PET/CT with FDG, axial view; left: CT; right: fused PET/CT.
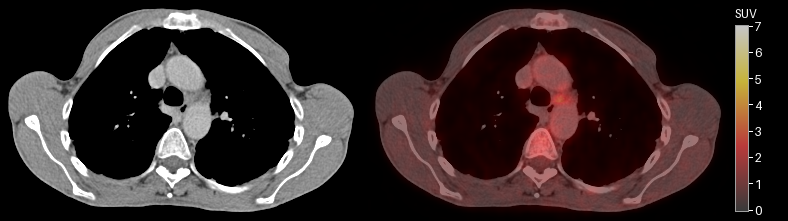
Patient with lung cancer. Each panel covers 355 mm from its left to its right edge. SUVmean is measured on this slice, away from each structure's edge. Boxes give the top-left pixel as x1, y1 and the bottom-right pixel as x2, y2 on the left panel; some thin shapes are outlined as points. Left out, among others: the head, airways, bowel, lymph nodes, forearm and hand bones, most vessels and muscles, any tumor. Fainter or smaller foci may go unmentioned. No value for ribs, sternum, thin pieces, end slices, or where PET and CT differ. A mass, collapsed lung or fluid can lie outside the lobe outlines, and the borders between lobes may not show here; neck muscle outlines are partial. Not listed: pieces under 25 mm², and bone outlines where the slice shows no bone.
Thoracic level.
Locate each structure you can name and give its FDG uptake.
[{"structure": "left lower lobe", "location": "x1=195 y1=140 x2=268 y2=185", "uptake": "SUVmean 0.5"}, {"structure": "left upper lobe", "location": "x1=174 y1=29 x2=293 y2=166", "uptake": "SUVmean 0.4"}, {"structure": "right upper lobe", "location": "x1=69 y1=27 x2=176 y2=177", "uptake": "SUVmean 0.4"}, {"structure": "aorta", "location": "x1=166 y1=55 x2=204 y2=90 and x1=183 y1=103 x2=211 y2=139", "uptake": "SUVmean 1.4"}, {"structure": "left deep back muscles", "location": "x1=175 y1=178 x2=205 y2=197", "uptake": "SUVmean 0.9"}, {"structure": "right deep back muscles", "location": "x1=138 y1=177 x2=167 y2=196", "uptake": "SUVmean 0.8"}, {"structure": "left scapula", "location": "outline 322,135 328,136 329,142 314,152 304,169 286,180 279,187 271,202 258,201 269,197 286,178 307,162 317,139"}, {"structure": "right scapula", "location": "outline 31,115 37,118 42,138 51,155 63,165 71,180 92,196 73,192 63,168 49,156 38,133 25,122 25,119"}, {"structure": "sternum", "location": "x1=165 y1=13 x2=198 y2=29"}, {"structure": "vertebra", "location": "x1=158 y1=127 x2=190 y2=159 and x1=157 y1=167 x2=188 y2=186", "uptake": "SUVmean 2.2"}, {"structure": "right ribs", "location": "x1=95 y1=32 x2=131 y2=66 and x1=63 y1=100 x2=71 y2=119 and x1=61 y1=132 x2=70 y2=148 and x1=72 y1=158 x2=87 y2=176 and x1=147 y1=161 x2=155 y2=171"}, {"structure": "left ribs", "location": "x1=223 y1=29 x2=265 y2=65 and x1=291 y1=98 x2=302 y2=119 and x1=294 y1=127 x2=302 y2=145 and x1=275 y1=152 x2=291 y2=173 and x1=206 y1=180 x2=214 y2=187 and x1=217 y1=184 x2=245 y2=191"}]